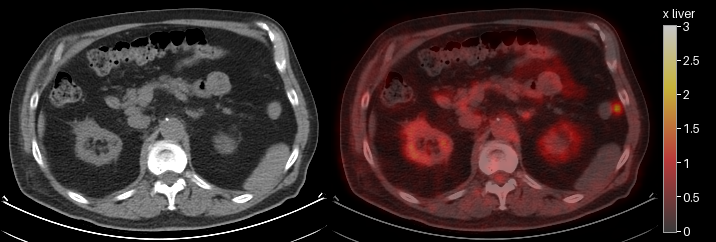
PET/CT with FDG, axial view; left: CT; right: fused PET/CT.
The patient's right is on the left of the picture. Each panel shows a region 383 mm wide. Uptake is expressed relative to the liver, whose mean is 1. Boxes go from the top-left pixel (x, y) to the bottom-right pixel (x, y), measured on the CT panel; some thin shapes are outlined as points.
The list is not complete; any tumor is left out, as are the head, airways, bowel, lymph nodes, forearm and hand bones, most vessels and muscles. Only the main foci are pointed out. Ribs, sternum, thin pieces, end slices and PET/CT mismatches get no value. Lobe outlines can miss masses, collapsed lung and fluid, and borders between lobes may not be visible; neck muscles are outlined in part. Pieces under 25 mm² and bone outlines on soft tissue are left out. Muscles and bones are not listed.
The slice passes through the abdomen.
Structures:
Left adrenal gland: (186, 108) to (203, 118)
Left kidney: (214, 134) to (235, 153)
Right kidney: (73, 119) to (121, 165); mean uptake 1.0 times the liver's
Liver: (37, 115) to (44, 136)
Pancreas: (147, 76) to (190, 92) and (123, 88) to (143, 111) and (223, 108) to (231, 114); mean uptake 0.7 times the liver's
Spleen: (243, 144) to (289, 191)
Aorta: (159, 117) to (183, 139); mean uptake 0.7 times the liver's
Inferior vena cava: (128, 112) to (149, 128); mean uptake 0.7 times the liver's
Portal and splenic vein: (140, 85) to (155, 103) and (169, 89) to (186, 101)